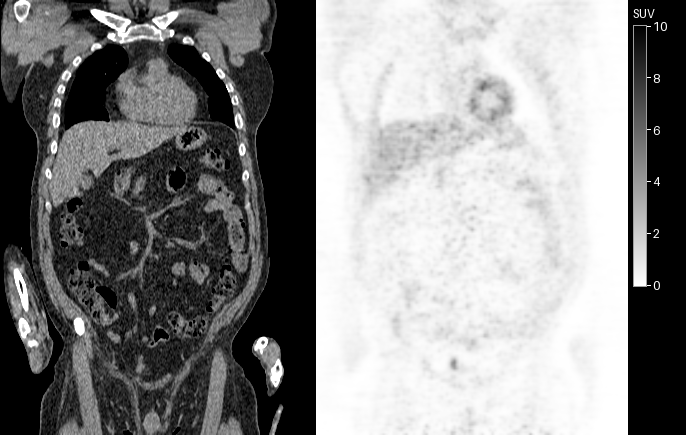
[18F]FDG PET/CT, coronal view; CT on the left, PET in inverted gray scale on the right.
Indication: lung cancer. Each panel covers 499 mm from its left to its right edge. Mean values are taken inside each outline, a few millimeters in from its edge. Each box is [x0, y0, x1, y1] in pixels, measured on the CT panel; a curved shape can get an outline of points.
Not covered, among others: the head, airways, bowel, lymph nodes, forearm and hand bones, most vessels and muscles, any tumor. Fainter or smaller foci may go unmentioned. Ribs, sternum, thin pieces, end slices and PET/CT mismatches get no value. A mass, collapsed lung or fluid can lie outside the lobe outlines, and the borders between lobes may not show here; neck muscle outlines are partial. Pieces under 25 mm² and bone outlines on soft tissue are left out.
The plane lies in the middle of the trunk.
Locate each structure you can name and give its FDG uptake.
On this slice:
Gallbladder: [79, 174, 91, 188]; mean SUV 1.1
Liver: [49, 122, 184, 205]; mean SUV 2.1
Middle lobe of the right lung: [65, 79, 114, 126]; mean SUV 0.4
Upper lobe of the left lung: outline 171,45 190,47 199,58 213,69 215,76 222,82 229,97 232,125 227,125 211,117 209,94 193,74 171,59 168,51; mean SUV 0.3
Upper lobe of the right lung: [76, 47, 126, 80]; mean SUV 0.5
Pancreas: [132, 176, 143, 194]
Stomach with its contents: [174, 127, 206, 149]; mean SUV 1.5
Heart muscle: [152, 75, 196, 125]; mean SUV 2.8
Right atrium: [115, 71, 138, 119]; mean SUV 0.8
Left ventricle: [162, 84, 190, 119]; mean SUV 2.3
Right ventricle: [135, 64, 166, 123]; mean SUV 1.1
Pulmonary artery: [150, 60, 164, 68]
Right iliopsoas muscle: [85, 347, 87, 353]
Right iliac bone: [74, 319, 83, 333]
Left clavicle: [153, 11, 176, 29]; mean SUV 0.9
Right clavicle: [91, 9, 129, 31]; mean SUV 0.6
Right humerus: [14, 0, 29, 21]; mean SUV 0.9
Sternum: [122, 24, 160, 42]
Right ribs: [92, 45, 100, 51] and [73, 58, 81, 66] and [62, 71, 70, 80] and [58, 86, 64, 93] and [54, 99, 60, 106] and [53, 114, 59, 126] and [51, 141, 56, 153] and [46, 169, 50, 177]
Left ribs: [183, 37, 192, 44] and [202, 52, 208, 61] and [216, 69, 223, 78] and [226, 84, 231, 91] and [232, 97, 237, 104] and [235, 114, 241, 128] and [239, 144, 243, 155] and [242, 171, 248, 179]
There is increased uptake at [136, 362, 138, 365] (SUV up to 4.3 here).